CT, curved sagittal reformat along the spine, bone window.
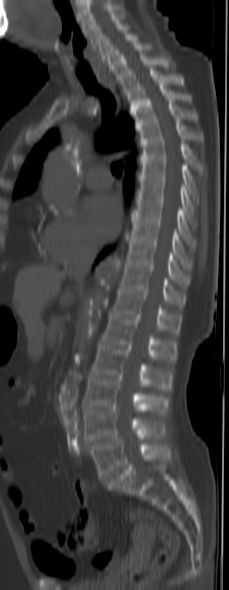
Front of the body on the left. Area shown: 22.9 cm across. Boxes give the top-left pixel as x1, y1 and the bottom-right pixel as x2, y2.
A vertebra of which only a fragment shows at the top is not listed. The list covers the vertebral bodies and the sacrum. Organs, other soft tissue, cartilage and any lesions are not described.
C2: x1=76 y1=0 x2=91 y2=19 (only partly shown). C3 at x1=82 y1=19 x2=95 y2=31. C4 at x1=90 y1=33 x2=101 y2=44. C5 at x1=100 y1=40 x2=112 y2=55. C6: x1=108 y1=53 x2=121 y2=65. The C7 vertebra is at x1=115 y1=65 x2=127 y2=76. T1: x1=123 y1=78 x2=139 y2=90. The T2 vertebra is at x1=129 y1=90 x2=147 y2=109. T3: x1=134 y1=110 x2=153 y2=124. T4: x1=140 y1=125 x2=160 y2=139. T5: x1=143 y1=140 x2=165 y2=159. The T6 vertebra is at x1=142 y1=160 x2=165 y2=179. T7 at x1=141 y1=180 x2=163 y2=199. T8 at x1=134 y1=200 x2=161 y2=219. The T9 vertebra is at x1=133 y1=225 x2=158 y2=241. The T10 vertebra is at x1=128 y1=245 x2=154 y2=264. The T11 vertebra is at x1=121 y1=268 x2=148 y2=289. T12: x1=115 y1=294 x2=143 y2=314. L1 at x1=106 y1=319 x2=136 y2=344. L2: x1=94 y1=348 x2=127 y2=374. L3: x1=85 y1=380 x2=116 y2=404. L4 at x1=85 y1=415 x2=115 y2=439. The L5 vertebra is at x1=93 y1=445 x2=126 y2=471. Sacrum and coccyx: x1=108 y1=465 x2=200 y2=579.